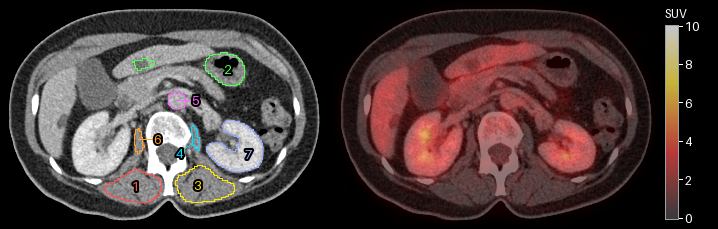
[18F]FDG PET/CT, transverse slice; CT on the left, PET fused with CT on the right.
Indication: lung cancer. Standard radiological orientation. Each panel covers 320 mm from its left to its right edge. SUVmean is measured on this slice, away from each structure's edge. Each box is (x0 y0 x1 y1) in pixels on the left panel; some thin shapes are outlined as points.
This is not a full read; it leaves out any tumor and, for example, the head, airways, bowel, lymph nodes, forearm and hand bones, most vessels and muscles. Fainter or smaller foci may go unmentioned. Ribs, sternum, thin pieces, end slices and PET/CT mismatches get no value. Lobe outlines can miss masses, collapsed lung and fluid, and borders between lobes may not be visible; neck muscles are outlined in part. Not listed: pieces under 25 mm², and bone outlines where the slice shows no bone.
The slice passes through the abdomen.
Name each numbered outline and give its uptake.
1: right paraspinal muscles, mean SUV 0.7
2: stomach with its contents, mean SUV 0.9
3: left paraspinal muscles, mean SUV 0.8
4: left psoas muscle
5: aorta, mean SUV 2.1
6: right psoas muscle
7: left kidney, mean SUV 3.1
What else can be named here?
Gallbladder: (77 58 113 107); mean SUV 0.9
Right kidney: (72 111 130 174); mean SUV 3.5
Liver: (38 66 76 156) and (123 43 213 65); mean SUV 2.8
Pancreas: (122 66 224 100); mean SUV 2.0
IVC: (135 98 148 108)
Portal or splenic vein: (151 77 162 85) and (172 75 185 80)
Vertebrae (parts of two levels): (146 112 190 173) and outline 177,161 182,170 177,171 171,178 171,191 173,193 165,194 165,178 157,171 154,173 155,165 161,163 165,171 168,172; mean SUV 2.2
Right ribs: (32 95 37 113) and (49 157 60 171) and (85 178 99 184)
Left ribs: (294 97 299 113) and (277 148 285 162) and (240 177 253 181)
On PET there is increased uptake at (87 128 98 141) and (88 153 96 160), in or next to the right kidney (brightest of these: SUV up to 5.5 here).